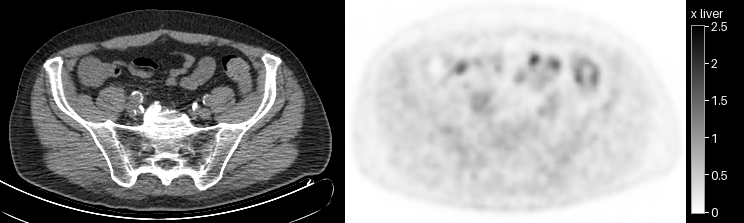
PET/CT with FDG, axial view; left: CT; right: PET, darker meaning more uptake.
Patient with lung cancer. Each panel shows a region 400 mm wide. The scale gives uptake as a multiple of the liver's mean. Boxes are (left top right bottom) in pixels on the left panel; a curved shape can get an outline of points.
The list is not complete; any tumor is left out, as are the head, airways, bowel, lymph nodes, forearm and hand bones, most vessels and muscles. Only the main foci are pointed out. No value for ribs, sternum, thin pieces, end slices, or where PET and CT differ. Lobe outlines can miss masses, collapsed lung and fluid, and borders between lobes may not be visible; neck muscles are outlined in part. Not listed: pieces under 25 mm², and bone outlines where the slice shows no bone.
The slice passes through the pelvis.
Outlined structures:
Left iliac artery: (202 95 208 104)
Right iliac artery: (130 92 142 102)
Left iliac vein: (194 107 210 119)
Right iliac vein: (127 102 138 115)
Left paraspinal muscles: (171 178 194 195); about 0.5 x liver
Right paraspinal muscles: (136 175 160 194); about 0.5 x liver
Left gluteus maximus: outline 283,145 290,145 295,151 287,165 252,183 230,190 221,189 230,175 265,158; about 0.3 x liver
Right gluteus maximus: (45 153 114 193); about 0.3 x liver
Left gluteus medius: outline 287,78 294,81 302,97 301,116 296,130 241,164 231,166 230,161 236,151 285,108 287,94 284,83; about 0.3 x liver
Right gluteus medius: outline 35,92 41,94 48,110 57,121 93,144 100,155 98,163 89,163 50,147 41,140 31,114 31,97; about 0.4 x liver
Left gluteus minimus: outline 280,88 284,92 281,108 270,120 254,129 255,124 274,103
Right gluteus minimus: outline 45,79 56,105 77,125 77,128 65,123 50,109 44,88
Left iliopsoas muscle: (207 71 266 122); about 0.3 x liver
Right iliopsoas muscle: (63 80 125 121); about 0.4 x liver
Left iliac bone: outline 266,54 280,60 275,71 274,100 269,109 242,134 220,178 207,188 200,189 196,182 208,165 222,123 237,124 246,121 263,102 267,69 262,58; about 0.6 x liver
Right iliac bone: outline 56,57 62,62 60,82 67,103 88,121 110,121 110,130 126,160 127,168 135,178 129,187 120,185 112,178 107,160 90,132 56,103 49,75 44,67 48,60; about 0.6 x liver
Sacrum: (110 112 220 184); about 0.5 x liver